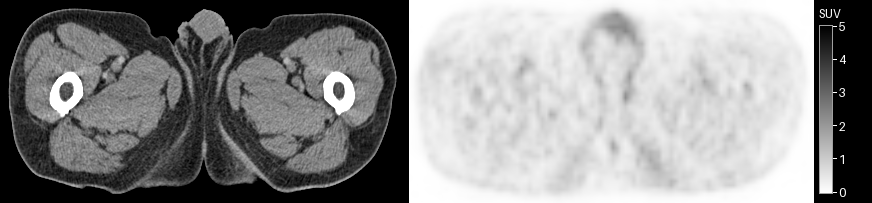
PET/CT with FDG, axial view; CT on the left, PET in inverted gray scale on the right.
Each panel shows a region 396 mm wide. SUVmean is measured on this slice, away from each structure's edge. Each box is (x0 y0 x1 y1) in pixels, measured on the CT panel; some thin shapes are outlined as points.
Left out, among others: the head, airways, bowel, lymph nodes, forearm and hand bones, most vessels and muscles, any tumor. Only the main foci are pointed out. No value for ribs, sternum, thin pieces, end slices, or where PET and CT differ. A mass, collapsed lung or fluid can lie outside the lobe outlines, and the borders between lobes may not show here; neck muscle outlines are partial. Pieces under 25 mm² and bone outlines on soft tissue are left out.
Level of the upper thighs, below the pelvic bones.
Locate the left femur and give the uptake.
At (323 71 354 113); mean SUV 0.7.
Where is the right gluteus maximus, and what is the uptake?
At (51 126 116 170); mean SUV 0.6.
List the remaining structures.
Left gluteus maximus: (297 125 345 170); mean SUV 0.7
Right femur: (49 72 82 114); mean SUV 0.8